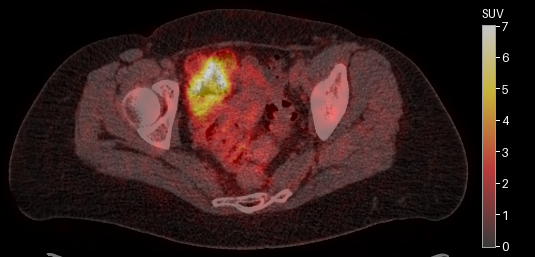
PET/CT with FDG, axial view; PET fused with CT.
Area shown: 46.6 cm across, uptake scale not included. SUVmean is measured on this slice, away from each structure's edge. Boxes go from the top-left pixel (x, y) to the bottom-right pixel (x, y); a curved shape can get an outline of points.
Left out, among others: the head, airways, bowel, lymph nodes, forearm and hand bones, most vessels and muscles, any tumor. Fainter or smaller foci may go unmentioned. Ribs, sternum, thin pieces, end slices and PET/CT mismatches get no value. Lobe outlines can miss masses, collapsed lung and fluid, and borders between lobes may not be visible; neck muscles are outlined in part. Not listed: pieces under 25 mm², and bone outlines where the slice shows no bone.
The slice passes through the pelvis.
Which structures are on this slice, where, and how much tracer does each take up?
| Structure | Location | Uptake |
|---|---|---|
| left external iliac or femoral artery | (296, 57) to (304, 69) | - |
| right external iliac or femoral artery | (160, 59) to (170, 67) | - |
| left external iliac or femoral vein | (288, 63) to (300, 87) | - |
| right external iliac or femoral vein | (167, 65) to (173, 73) | - |
| left gluteus maximus | outline (385, 143) (390, 146) (392, 155) (381, 169) (306, 201) (294, 201) (294, 196) (322, 171) | SUVmean 0.6 |
| right gluteus maximus | outline (82, 143) (155, 160) (180, 171) (200, 188) (209, 200) (209, 206) (202, 209) (169, 190) (97, 170) (82, 156) | SUVmean 0.6 |
| left gluteus medius | (331, 59) to (398, 155) | SUVmean 0.8 |
| right gluteus medius | (76, 90) to (107, 147) | SUVmean 0.7 |
| left gluteus minimus | (341, 60) to (367, 127) | SUVmean 0.6 |
| right gluteus minimus | (102, 110) to (138, 139) | SUVmean 0.6 |
| left iliopsoas | (304, 45) to (347, 85) | SUVmean 0.6 |
| right iliopsoas | (130, 59) to (161, 79) | SUVmean 0.8 |
| left ilium | (310, 63) to (347, 139) | SUVmean 1.6 |
| right ilium and acetabulum | (137, 80) to (178, 149) | SUVmean 1.3 |
| sacrum | (213, 190) to (290, 212) | SUVmean 1.0 |
| right femur | (122, 86) to (160, 128) | SUVmean 0.8 |
There is also increased uptake at (188, 58) to (229, 115) (peak above SUV 7, the top of the scale).